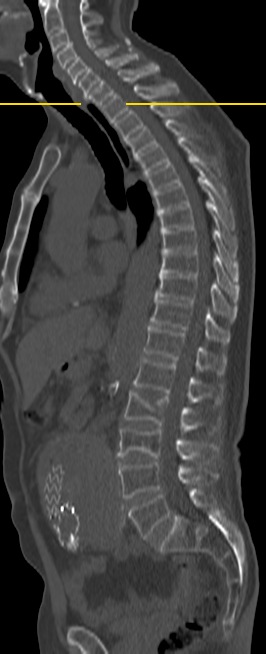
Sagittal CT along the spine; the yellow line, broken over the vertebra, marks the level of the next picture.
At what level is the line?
The slice is at T1.
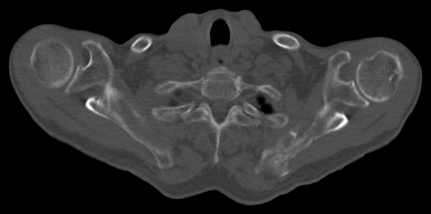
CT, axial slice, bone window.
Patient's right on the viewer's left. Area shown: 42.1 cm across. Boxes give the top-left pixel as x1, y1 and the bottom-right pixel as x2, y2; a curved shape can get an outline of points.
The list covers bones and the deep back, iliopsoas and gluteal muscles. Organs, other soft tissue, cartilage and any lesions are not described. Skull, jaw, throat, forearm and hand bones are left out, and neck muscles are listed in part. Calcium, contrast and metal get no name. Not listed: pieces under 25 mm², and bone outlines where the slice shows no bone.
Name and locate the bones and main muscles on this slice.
[{"structure": "part of C7", "location": "x1=208 y1=66 x2=233 y2=74"}, {"structure": "T1 vertebra", "location": "x1=202 y1=77 x2=239 y2=99"}, {"structure": "part of T2", "location": "outline 202,103 210,108 215,123 221,124 229,109 239,106 256,125 231,123 219,134 217,147 217,137 208,122 183,120"}, {"structure": "left 1st rib", "location": "outline 238,78 245,84 253,86 269,85 278,91 281,96 275,99 261,90 251,88 239,90"}, {"structure": "left 2nd rib", "location": "outline 244,103 264,115 284,115 287,117 286,123 282,126 271,126 269,120 245,110"}, {"structure": "right 1st rib", "location": "x1=156 y1=78 x2=204 y2=93"}, {"structure": "right 2nd rib", "location": "x1=152 y1=104 x2=193 y2=119"}, {"structure": "left clavicle", "location": "x1=271 y1=33 x2=299 y2=50"}, {"structure": "right clavicle", "location": "x1=131 y1=36 x2=152 y2=54"}, {"structure": "left humerus", "location": "x1=354 y1=50 x2=404 y2=102"}, {"structure": "right humerus", "location": "x1=27 y1=38 x2=75 y2=88"}, {"structure": "left scapula", "location": "outline 341,51 347,52 350,59 340,66 339,76 345,81 353,80 369,105 349,106 345,110 348,124 318,137 314,147 310,144 299,152 289,161 289,170 284,177 271,164 263,166 257,174 256,167 268,143 323,103 330,59"}, {"structure": "right scapula", "location": "outline 85,40 100,44 113,68 114,86 123,95 128,95 124,100 128,105 118,107 126,113 125,122 144,140 171,149 171,165 157,165 145,146 131,136 125,136 113,122 86,108 87,94 98,93 99,86 65,92 76,66 85,66 90,60 90,53 83,44"}, {"structure": "left deep back muscles", "location": "x1=223 y1=126 x2=250 y2=156"}, {"structure": "right deep back muscles", "location": "x1=185 y1=123 x2=213 y2=157"}]